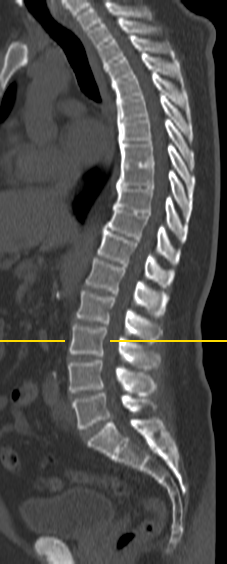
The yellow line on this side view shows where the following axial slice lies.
The line runs through the body of L3.
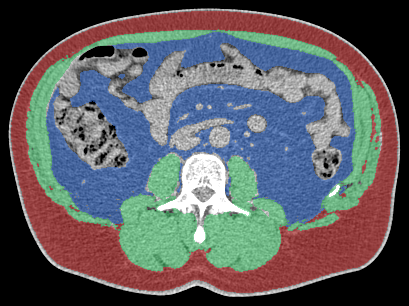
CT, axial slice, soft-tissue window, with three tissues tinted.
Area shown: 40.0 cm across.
Tissue areas on this L3 slice:
Red: subcutaneous fat, 241 cm²
Blue: visceral fat, 245 cm²
Green: skeletal muscle, 193 cm²